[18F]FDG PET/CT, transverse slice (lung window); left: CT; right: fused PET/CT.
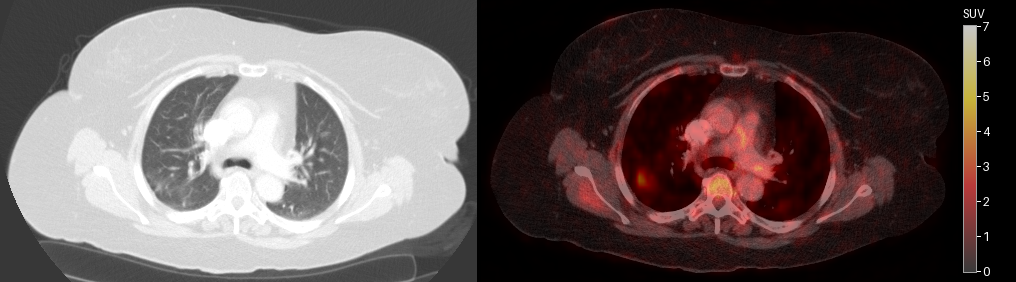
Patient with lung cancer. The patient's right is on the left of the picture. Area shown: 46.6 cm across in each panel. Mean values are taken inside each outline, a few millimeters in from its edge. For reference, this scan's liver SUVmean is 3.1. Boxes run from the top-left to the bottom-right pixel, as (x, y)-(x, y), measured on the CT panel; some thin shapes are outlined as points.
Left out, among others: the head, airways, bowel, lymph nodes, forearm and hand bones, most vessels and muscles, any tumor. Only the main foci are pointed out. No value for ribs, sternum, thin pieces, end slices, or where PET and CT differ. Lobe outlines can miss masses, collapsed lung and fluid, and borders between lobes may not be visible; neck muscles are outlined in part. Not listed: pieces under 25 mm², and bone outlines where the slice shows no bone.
Chest.
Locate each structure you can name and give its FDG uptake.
| Structure | Location | Uptake |
|---|---|---|
| left lower lobe | (266, 192)-(327, 220) | SUVmean 1.0, well below the liver |
| right lower lobe | (175, 194)-(216, 210) | - |
| left upper lobe | (285, 83)-(347, 207) | SUVmean 0.7, well below the liver |
| right upper lobe | (141, 75)-(237, 208) | SUVmean 0.7, well below the liver |
| aorta | (225, 101)-(253, 133) and (255, 174)-(282, 200) | SUVmean 1.9, below the liver |
| pulmonary artery | (231, 109)-(288, 176) | SUVmean 2.3, below the liver |
| left deep back muscles | (240, 218)-(268, 236) | SUVmean 1.1 |
| right deep back muscles | (203, 215)-(231, 233) | SUVmean 0.9 |
| left scapula | (336, 185)-(390, 221) | - |
| right scapula | outline (97, 166) (102, 166) (108, 170) (116, 191) (146, 218) (146, 223) (143, 223) (139, 215) (119, 198) (110, 181) (105, 176) (95, 172) (94, 168) | - |
| sternum | (240, 65)-(265, 76) | - |
| vertebrae (parts of two levels) | outline (237, 172) (247, 177) (250, 202) (261, 212) (264, 222) (258, 222) (247, 213) (235, 216) (227, 211) (208, 219) (218, 204) (226, 200) (226, 178) and (234, 218)-(237, 233) | SUVmean 3.2 |
| right ribs | (148, 72)-(194, 117) and (135, 166)-(151, 203) and outline (221, 191) (221, 200) (206, 216) (195, 217) (185, 222) (177, 222) (169, 217) (169, 214) (201, 209) (211, 203) | - |
| left ribs | (309, 80)-(342, 119) and (339, 167)-(353, 207) and outline (254, 196) (273, 215) (284, 220) (294, 223) (319, 223) (297, 233) (288, 230) (269, 221) (254, 201) | - |